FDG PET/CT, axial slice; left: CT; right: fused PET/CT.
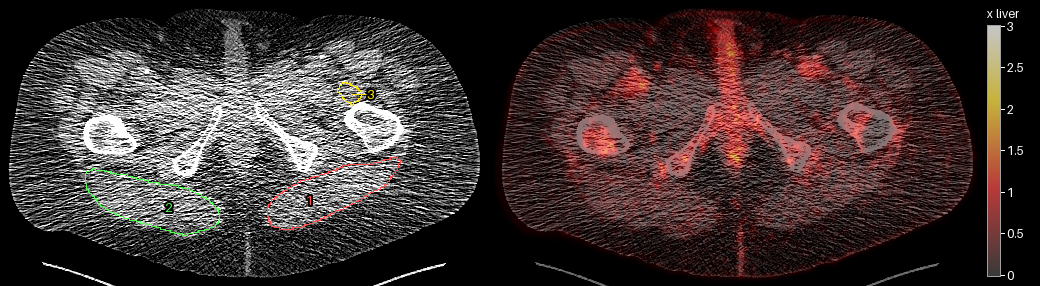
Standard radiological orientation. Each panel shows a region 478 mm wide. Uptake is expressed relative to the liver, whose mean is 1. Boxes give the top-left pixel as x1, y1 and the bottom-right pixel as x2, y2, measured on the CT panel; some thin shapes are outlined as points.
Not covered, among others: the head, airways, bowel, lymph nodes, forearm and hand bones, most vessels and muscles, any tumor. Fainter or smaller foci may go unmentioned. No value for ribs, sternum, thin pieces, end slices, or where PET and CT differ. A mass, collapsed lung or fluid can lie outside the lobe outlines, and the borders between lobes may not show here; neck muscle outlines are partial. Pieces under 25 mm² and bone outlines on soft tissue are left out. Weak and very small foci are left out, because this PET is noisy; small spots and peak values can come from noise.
Pelvis.
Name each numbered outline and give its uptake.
1: left gluteus maximus, mean uptake 0.3 times the liver's
2: right gluteus maximus, mean uptake 0.3 times the liver's
3: left iliopsoas, mean uptake 0.2 times the liver's
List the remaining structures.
Left inferior pubic (ischiopubic) ramus and ischium: outline 255,100 262,103 269,116 286,133 316,145 318,151 310,171 299,170 285,147 258,119 250,104; mean uptake 0.6 times the liver's
Right inferior pubic (ischiopubic) ramus and ischium: outline 218,105 223,112 201,151 195,171 189,176 176,173 173,159 200,137; mean uptake 0.7 times the liver's
Left femur: x1=344 y1=102 x2=403 y2=151; mean uptake 0.4 times the liver's
Right femur: x1=83 y1=114 x2=135 y2=154; mean uptake 0.7 times the liver's